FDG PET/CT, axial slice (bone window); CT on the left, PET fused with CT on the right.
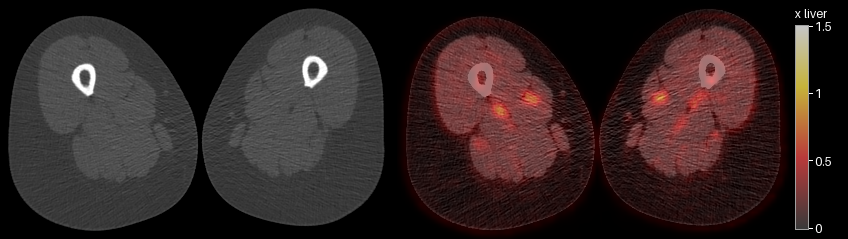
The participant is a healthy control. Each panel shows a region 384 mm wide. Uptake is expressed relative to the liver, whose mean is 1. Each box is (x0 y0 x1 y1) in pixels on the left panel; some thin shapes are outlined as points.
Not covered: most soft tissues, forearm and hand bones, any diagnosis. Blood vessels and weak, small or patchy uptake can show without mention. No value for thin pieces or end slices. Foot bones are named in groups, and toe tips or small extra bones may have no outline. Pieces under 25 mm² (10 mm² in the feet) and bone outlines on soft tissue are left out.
Thigh level.
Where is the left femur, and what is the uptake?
At (301 54 327 88); mean uptake 0.2 times the liver's.
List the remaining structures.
Right femur: (71 62 96 96); mean uptake 0.3 times the liver's